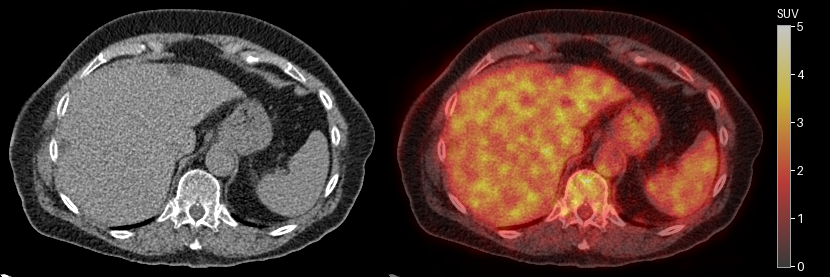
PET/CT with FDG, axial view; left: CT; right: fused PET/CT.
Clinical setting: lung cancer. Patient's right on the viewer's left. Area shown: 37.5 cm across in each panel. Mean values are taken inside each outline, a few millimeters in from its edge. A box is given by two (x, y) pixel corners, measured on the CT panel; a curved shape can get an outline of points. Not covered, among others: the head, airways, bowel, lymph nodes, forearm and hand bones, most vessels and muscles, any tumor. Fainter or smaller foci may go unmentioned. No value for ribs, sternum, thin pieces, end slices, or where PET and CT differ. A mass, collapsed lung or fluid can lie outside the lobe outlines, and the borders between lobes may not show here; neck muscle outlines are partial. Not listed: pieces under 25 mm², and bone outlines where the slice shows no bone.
Abdominal level.
| Structure | Location | Uptake |
|---|---|---|
| liver | (58, 62)-(243, 226) | mean SUV 2.5 |
| spleen | (256, 131)-(329, 216) | mean SUV 2.3, similar to the liver |
| stomach with its contents | (219, 99)-(272, 153) | mean SUV 2.2, similar to the liver |
| aorta | (205, 148)-(235, 175) | mean SUV 1.9, below the liver |
| IVC | (170, 142)-(189, 156) | - |
| left paraspinal muscles | (202, 228)-(266, 253) | mean SUV 0.8 |
| right paraspinal muscles | (133, 224)-(191, 250) | mean SUV 0.9 |
| vertebrae (parts of two levels) | (173, 170)-(218, 230) and (192, 240)-(200, 247) | mean SUV 2.8 |
| right ribs | (84, 54)-(104, 73) and (58, 93)-(67, 113) and (50, 139)-(57, 159) and (61, 193)-(77, 212) and (158, 202)-(174, 221) and (110, 231)-(131, 238) | - |
| left ribs | (285, 63)-(304, 79) and (319, 90)-(331, 107) and (332, 127)-(338, 142) and (325, 174)-(337, 195) and (219, 206)-(237, 226) and (270, 225)-(297, 235) | - |